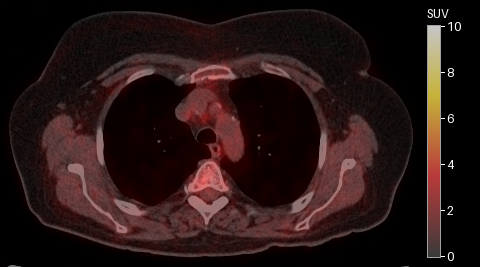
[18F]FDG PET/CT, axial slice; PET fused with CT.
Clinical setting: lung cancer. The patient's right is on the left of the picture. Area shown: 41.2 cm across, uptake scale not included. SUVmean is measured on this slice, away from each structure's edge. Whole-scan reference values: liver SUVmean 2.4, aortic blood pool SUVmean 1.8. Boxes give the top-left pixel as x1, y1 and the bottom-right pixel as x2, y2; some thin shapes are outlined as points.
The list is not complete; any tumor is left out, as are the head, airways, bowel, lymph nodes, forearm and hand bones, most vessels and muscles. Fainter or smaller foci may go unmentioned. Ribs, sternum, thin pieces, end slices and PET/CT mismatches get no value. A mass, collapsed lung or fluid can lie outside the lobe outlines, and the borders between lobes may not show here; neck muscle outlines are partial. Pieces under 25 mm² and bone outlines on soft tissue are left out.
The slice passes through the chest.
[{"structure": "left upper lobe", "location": "x1=220 y1=75 x2=318 y2=205", "uptake": "SUVmean about 0.4, well below the liver"}, {"structure": "right upper lobe", "location": "x1=103 y1=75 x2=209 y2=204", "uptake": "SUVmean about 0.4, well below the liver"}, {"structure": "aorta", "location": "x1=216 y1=115 x2=241 y2=156"}, {"structure": "left deep back muscles", "location": "x1=213 y1=209 x2=247 y2=230", "uptake": "SUVmean about 1.0"}, {"structure": "right deep back muscles", "location": "x1=168 y1=208 x2=203 y2=230", "uptake": "SUVmean about 1.2"}, {"structure": "left scapula", "location": "outline 345,159 353,159 355,163 343,173 341,186 335,196 310,217 308,227 298,228 299,223 324,205 335,192 339,183 341,165"}, {"structure": "right scapula", "location": "outline 75,163 82,166 88,196 98,207 122,225 125,228 124,231 118,231 114,222 99,211 85,196 81,178 68,169 70,164"}, {"structure": "sternum", "location": "x1=190 y1=65 x2=233 y2=81"}, {"structure": "vertebrae (parts of two levels)", "location": "x1=190 y1=162 x2=226 y2=191 and x1=190 y1=197 x2=203 y2=202 and x1=214 y1=197 x2=224 y2=204 and outline 188,198 205,205 212,205 213,203 215,205 225,198 227,202 223,207 214,211 205,222 204,215 190,204", "uptake": "SUVmean about 2.6"}, {"structure": "right ribs", "location": "x1=127 y1=69 x2=152 y2=84 and x1=97 y1=128 x2=102 y2=164 and x1=185 y1=184 x2=190 y2=195 and x1=116 y1=200 x2=144 y2=214"}, {"structure": "left ribs", "location": "x1=264 y1=65 x2=290 y2=77 and x1=319 y1=134 x2=326 y2=168 and x1=291 y1=192 x2=312 y2=211"}]